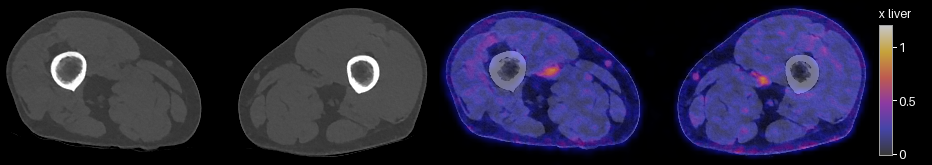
FDG PET/CT, axial slice (bone window); CT on the left, PET fused with CT on the right.
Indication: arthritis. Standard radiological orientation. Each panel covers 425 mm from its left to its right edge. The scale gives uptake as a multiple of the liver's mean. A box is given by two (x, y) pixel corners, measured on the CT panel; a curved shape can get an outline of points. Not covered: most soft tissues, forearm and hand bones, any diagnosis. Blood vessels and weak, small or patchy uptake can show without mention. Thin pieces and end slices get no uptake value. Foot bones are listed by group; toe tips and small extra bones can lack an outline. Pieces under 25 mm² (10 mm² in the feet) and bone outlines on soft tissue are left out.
The slice passes through the thighs.
| Structure | Location | Uptake |
|---|---|---|
| left femur | (346, 53)-(381, 94) | mean uptake 0.1 times the liver's |
| right femur | (50, 50)-(87, 91) | mean uptake 0.1 times the liver's |